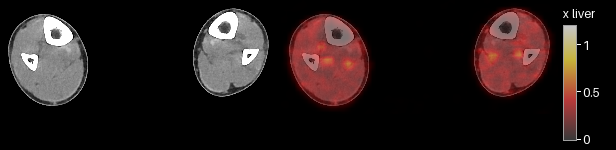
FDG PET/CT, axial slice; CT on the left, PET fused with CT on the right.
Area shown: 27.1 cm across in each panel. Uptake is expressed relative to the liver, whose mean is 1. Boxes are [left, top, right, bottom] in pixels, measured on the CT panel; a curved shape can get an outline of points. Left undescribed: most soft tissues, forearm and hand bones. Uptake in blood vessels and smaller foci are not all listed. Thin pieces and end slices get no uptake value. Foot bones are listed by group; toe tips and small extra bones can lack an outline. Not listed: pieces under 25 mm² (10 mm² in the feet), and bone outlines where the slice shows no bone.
The slice passes through the lower legs.
[{"structure": "left fibula", "location": "[243, 48, 259, 64]"}, {"structure": "right fibula", "location": "[21, 52, 37, 70]"}, {"structure": "left tibia", "location": "[209, 11, 239, 38]", "uptake": "mean uptake 0.1 times the liver's"}, {"structure": "right tibia", "location": "[43, 16, 71, 45]", "uptake": "mean uptake 0.1 times the liver's"}]